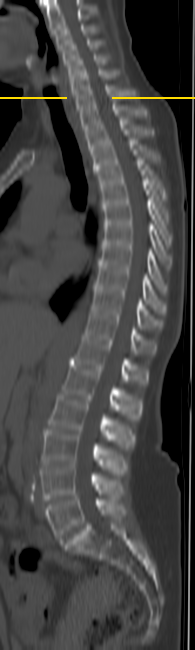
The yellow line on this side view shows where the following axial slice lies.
The line runs through the body of C7.
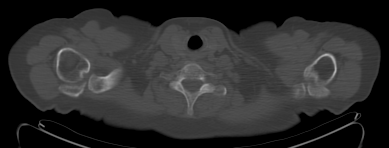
CT, axial slice, bone window.
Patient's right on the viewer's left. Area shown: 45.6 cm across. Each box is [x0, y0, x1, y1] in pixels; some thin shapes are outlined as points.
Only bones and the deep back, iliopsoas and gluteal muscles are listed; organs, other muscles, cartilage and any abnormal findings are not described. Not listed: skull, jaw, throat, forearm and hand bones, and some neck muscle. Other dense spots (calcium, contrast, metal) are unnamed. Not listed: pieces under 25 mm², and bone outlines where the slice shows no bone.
C7 vertebra at outline 190,63 195,63 205,72 217,76 207,74 203,80 183,79 180,82 184,89 192,93 202,86 208,90 196,98 189,114 185,96 160,75 174,73. Part of T1: [203, 84, 225, 95]. Left clavicle at [295, 84, 305, 94]. The right clavicle is at [88, 70, 119, 92]. Left humerus at [304, 53, 336, 86]. The right humerus is at [56, 47, 89, 83]. Left scapula: [306, 82, 328, 96]. Right scapula: [60, 78, 87, 96]. Left deep back muscles (part) at [196, 95, 220, 114]. Right deep back muscles (part) at [158, 90, 183, 111].